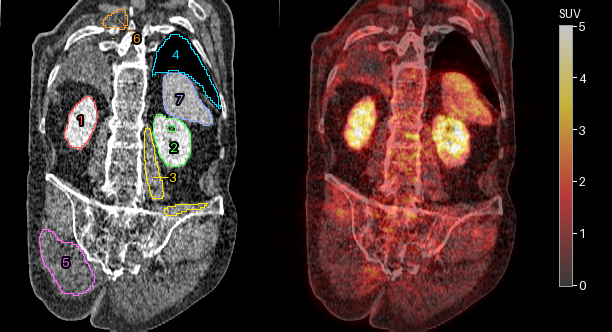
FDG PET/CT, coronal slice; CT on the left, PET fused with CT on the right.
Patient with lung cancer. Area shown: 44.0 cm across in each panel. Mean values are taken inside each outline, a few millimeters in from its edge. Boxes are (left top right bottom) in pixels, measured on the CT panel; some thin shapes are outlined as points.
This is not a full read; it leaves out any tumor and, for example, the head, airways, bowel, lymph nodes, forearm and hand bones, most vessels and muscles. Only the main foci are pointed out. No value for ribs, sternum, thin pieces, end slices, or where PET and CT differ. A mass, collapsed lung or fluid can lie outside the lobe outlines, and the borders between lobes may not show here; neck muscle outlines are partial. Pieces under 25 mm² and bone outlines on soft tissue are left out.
The plane lies in the back part of the trunk.
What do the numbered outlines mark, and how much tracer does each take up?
1: right kidney, mean SUV 3.7
2: left kidney, mean SUV 3.5
3: left iliopsoas muscle, mean SUV 1.2
4: lower lobe of the left lung, mean SUV 0.3
5: right gluteus maximus, mean SUV 0.8
6: right paraspinal muscles, mean SUV 0.7
7: spleen, mean SUV 2.3
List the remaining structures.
Left paraspinal muscles: (135 6 158 27); mean SUV 0.5
Left gluteus maximus: (114 259 206 320); mean SUV 0.8
Left gluteus medius: (166 214 220 262); mean SUV 1.1
Right gluteus medius: (45 184 70 228); mean SUV 1.5
Right psoas muscle: (88 120 106 177); mean SUV 0.9
Left pelvic bone: outline 216,195 221,195 221,207 223,208 221,215 220,213 208,213 207,215 192,215 185,218 172,229 166,243 157,252 150,252 146,248 149,234 160,216 171,216 172,218 184,216 189,212 204,208; mean SUV 1.3
Right pelvic bone: outline 46,173 53,174 62,184 85,197 85,207 88,215 85,219 85,233 80,243 78,243 73,233 71,203 63,190 55,187 46,179; mean SUV 1.3
Sacrum: (81 199 159 278); mean SUV 1.3
Left scapula: (188 0 204 18); mean SUV 1.6
Vertebrae (parts of 11 levels): (130 8 132 16) and (128 21 134 29) and (142 26 152 35) and (109 28 117 35) and (121 32 143 44) and (114 43 129 55) and (125 43 145 65) and (114 64 145 85) and (111 84 145 104) and (109 101 143 125) and (108 124 141 145) and (106 144 140 168) and (104 165 141 188) and (94 186 143 205); mean SUV 1.8
Right ribs: outline 88,26 96,26 102,29 98,33 91,33 90,35 77,38 65,48 68,39 73,34 and (99 41 108 50) and (48 66 58 85) and (40 118 44 132)
Left ribs: outline 175,17 179,17 180,19 184,19 185,21 187,21 190,24 192,31 189,31 188,28 182,25 181,23 170,22 170,19 174,19 and (153 26 173 33) and (192 39 209 65) and (152 45 155 50) and (219 94 225 115) and (219 148 223 157)
On PET there is increased uptake at (170 146 180 151), (175 128 181 134) and (180 137 184 140), in or next to the left kidney (highest among them: peak above the display maximum of SUV 5). Increased uptake in or close to the right kidney lies at (76 128 81 136) and (79 109 81 112); highest among them: peak above the display maximum of SUV 5.